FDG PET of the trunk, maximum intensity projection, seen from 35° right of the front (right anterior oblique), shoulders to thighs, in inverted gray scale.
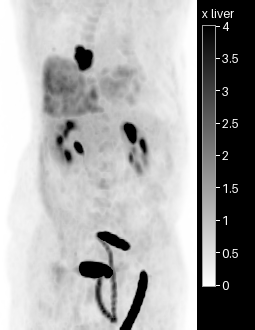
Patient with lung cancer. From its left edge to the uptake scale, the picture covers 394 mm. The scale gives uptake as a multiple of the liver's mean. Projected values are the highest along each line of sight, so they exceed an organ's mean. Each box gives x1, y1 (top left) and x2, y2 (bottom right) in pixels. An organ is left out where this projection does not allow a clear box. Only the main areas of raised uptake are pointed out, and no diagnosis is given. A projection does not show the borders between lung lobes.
Visible uptake, head to foot:
- Heart: x1=90 y1=69 x2=168 y2=113; peak uptake 1.9 times the liver's mean
- Right kidney: x1=45 y1=109 x2=86 y2=170; peak over 4 x liver, where the scale ends
- Left kidney: x1=116 y1=117 x2=152 y2=180; peak over 4 x liver, where the scale ends
- Urinary bladder: x1=77 y1=259 x2=115 y2=300; peak over 4 x liver, where the scale ends
An area of increased uptake lies in the chest, right of the midline, covering x1=41 y1=57 x2=99 y2=115; peak uptake 2.8 times the liver's mean. There is a focus of increased uptake in the chest, left of the midline (peak uptake 1.8 times the liver's mean), at x1=112 y1=67 x2=135 y2=78.
Further increased uptake at x1=118 y1=269 x2=148 y2=329 (peak over 4 x liver, where the scale ends) lies outside the named organs, though on this projection it may overlap them. There is also increased uptake at x1=95 y1=232 x2=131 y2=323 on this projection (peak over 4 x liver, where the scale ends).